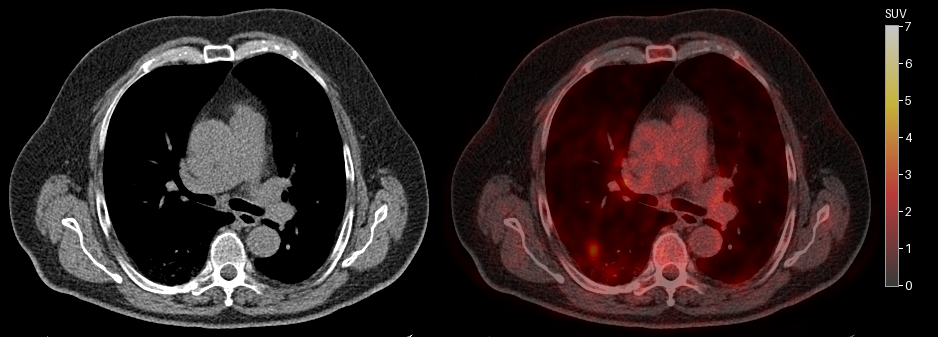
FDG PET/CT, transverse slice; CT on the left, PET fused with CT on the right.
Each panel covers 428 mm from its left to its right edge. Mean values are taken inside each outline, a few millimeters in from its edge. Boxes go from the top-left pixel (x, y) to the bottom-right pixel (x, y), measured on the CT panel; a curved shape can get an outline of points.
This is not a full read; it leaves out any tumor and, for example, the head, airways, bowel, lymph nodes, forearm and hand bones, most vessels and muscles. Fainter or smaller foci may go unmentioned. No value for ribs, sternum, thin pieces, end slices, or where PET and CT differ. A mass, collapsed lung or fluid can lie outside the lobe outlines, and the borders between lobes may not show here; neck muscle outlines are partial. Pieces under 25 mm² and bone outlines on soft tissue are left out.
The slice passes through the chest.
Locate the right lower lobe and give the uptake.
At (155, 207) to (233, 265) and (167, 271) to (188, 284); SUVmean about 0.9.
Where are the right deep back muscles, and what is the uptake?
At (187, 289) to (223, 306); SUVmean about 0.8.
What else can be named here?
Right ribs: outline (141, 68) (144, 68) (145, 72) (128, 87) (114, 108) (102, 148) (100, 144) (103, 127) (109, 110) (119, 92) (139, 73) and (97, 195) to (110, 235) and outline (122, 261) (150, 282) (171, 288) (195, 279) (207, 262) (210, 268) (200, 281) (187, 290) (158, 292) (141, 286) (122, 266)
Sternum: (202, 45) to (234, 62)
Aorta: (190, 121) to (227, 158) and (247, 225) to (280, 257); SUVmean about 1.5
Left ribs: (294, 55) to (325, 89) and (345, 146) to (351, 183) and outline (349, 212) (351, 212) (350, 226) (343, 248) (328, 273) (319, 280) (333, 262) (331, 255) (336, 248)
Left scapula: outline (382, 206) (386, 207) (386, 216) (374, 227) (371, 241) (351, 263) (343, 265) (347, 258) (360, 250) (369, 240) (375, 213)
Left lower lobe: (256, 215) to (333, 283) and (267, 222) to (276, 228); SUVmean about 0.8
Right scapula: outline (66, 218) (76, 221) (85, 249) (98, 263) (110, 272) (117, 274) (121, 278) (120, 282) (94, 263) (85, 253) (77, 232) (62, 222)
Left upper lobe: (233, 55) to (344, 232); SUVmean about 0.6
Pulmonary artery: outline (239, 102) (263, 121) (258, 184) (282, 204) (292, 207) (292, 215) (286, 220) (276, 220) (265, 214) (254, 200) (249, 181) (236, 181) (216, 191) (194, 191) (187, 186) (188, 181) (206, 178) (230, 152) (233, 143) (231, 119) (234, 105); SUVmean about 1.5
Vertebrae (parts of two levels): (193, 233) to (263, 294) and (224, 289) to (232, 297); SUVmean about 2.0
Left deep back muscles: (234, 289) to (272, 306); SUVmean about 0.6
Right upper lobe: (104, 62) to (230, 265); SUVmean about 0.7
There is a focus of increased uptake in the right lung field, in or next to the right lower lobe (peak SUV 3.6 in this picture), at (148, 246) to (154, 254).